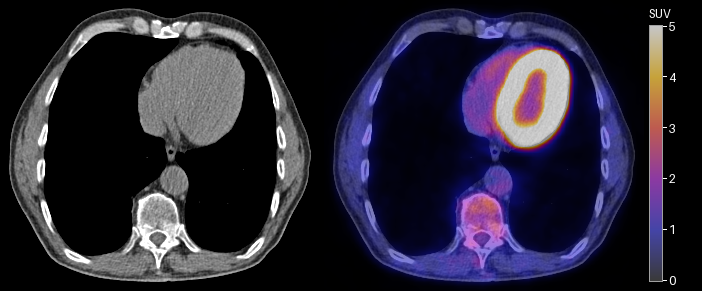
FDG PET/CT, axial slice; CT on the left, PET fused with CT on the right.
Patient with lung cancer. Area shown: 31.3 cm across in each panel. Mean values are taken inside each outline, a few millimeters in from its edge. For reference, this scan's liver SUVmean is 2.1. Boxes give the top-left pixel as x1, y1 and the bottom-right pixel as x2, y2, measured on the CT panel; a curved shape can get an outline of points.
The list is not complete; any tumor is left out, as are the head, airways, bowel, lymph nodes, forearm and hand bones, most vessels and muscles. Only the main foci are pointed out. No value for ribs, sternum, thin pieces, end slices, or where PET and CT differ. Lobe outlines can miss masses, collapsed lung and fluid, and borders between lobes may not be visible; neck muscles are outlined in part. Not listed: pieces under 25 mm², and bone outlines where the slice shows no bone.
Chest.
Structures:
Left lower lobe: x1=176 y1=108 x2=275 y2=250; SUVmean 0.3, well below the liver
Right lower lobe: x1=45 y1=102 x2=166 y2=253; SUVmean 0.2, well below the liver
Right middle lobe: x1=48 y1=33 x2=177 y2=124; SUVmean 0.2, well below the liver
Left upper lobe: x1=239 y1=53 x2=274 y2=113; SUVmean 0.4, well below the liver
Myocardium: outline 222,51 237,54 246,66 244,109 234,129 223,138 210,144 195,144 179,129 176,106 201,66; above SUV 5, the top of the scale
Right atrium: x1=136 y1=82 x2=174 y2=132; SUVmean 1.7, below the liver
Left ventricle: x1=184 y1=59 x2=240 y2=135; above SUV 5, the top of the scale
Right ventricle: x1=153 y1=45 x2=221 y2=109; SUVmean 3.2, above the liver
Aorta: x1=159 y1=165 x2=187 y2=193; SUVmean 1.3, below the liver
Inferior vena cava: x1=139 y1=117 x2=164 y2=135
Left deep back muscles: x1=164 y1=253 x2=221 y2=270; SUVmean 0.9
Right deep back muscles: x1=111 y1=251 x2=154 y2=270; SUVmean 1.2
Sternum: x1=153 y1=23 x2=180 y2=37
Vertebrae (parts of two levels): x1=138 y1=193 x2=178 y2=246 and x1=151 y1=247 x2=164 y2=267; SUVmean 2.3
Right ribs: x1=70 y1=40 x2=84 y2=53 and x1=45 y1=77 x2=57 y2=102 and x1=39 y1=123 x2=47 y2=144 and x1=38 y1=159 x2=44 y2=179 and x1=41 y1=200 x2=52 y2=230 and x1=126 y1=227 x2=139 y2=250 and x1=64 y1=248 x2=89 y2=262
Left ribs: x1=268 y1=76 x2=278 y2=107 and x1=276 y1=126 x2=284 y2=147 and x1=278 y1=159 x2=283 y2=176 and x1=272 y1=191 x2=278 y2=215 and x1=177 y1=225 x2=200 y2=252 and x1=238 y1=237 x2=263 y2=258